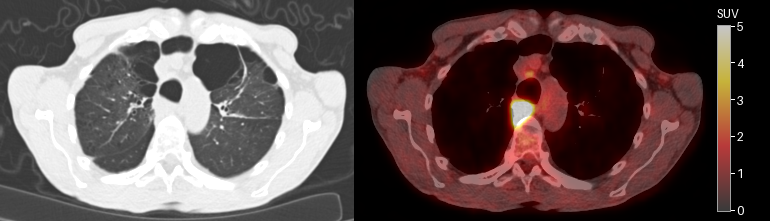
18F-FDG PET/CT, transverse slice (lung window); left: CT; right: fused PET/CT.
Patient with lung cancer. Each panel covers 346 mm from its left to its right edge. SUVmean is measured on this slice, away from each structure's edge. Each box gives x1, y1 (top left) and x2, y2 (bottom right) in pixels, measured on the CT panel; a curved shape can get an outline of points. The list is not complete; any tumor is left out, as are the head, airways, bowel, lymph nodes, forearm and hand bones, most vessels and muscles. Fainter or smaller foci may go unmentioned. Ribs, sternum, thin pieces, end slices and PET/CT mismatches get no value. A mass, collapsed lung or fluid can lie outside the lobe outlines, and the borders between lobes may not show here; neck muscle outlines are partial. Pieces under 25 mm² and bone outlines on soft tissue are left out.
The slice passes through the chest.
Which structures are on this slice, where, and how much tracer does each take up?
Lower lobe of the left lung x1=188 y1=125 x2=279 y2=176: mean SUV 0.4. The lower lobe of the right lung is at x1=93 y1=131 x2=151 y2=172, mean SUV 0.4. Upper lobe of the left lung, x1=205 y1=49 x2=284 y2=136, mean SUV 0.4. Upper lobe of the right lung, x1=74 y1=42 x2=155 y2=157 and x1=154 y1=47 x2=161 y2=56, mean SUV 0.3. The aorta is at x1=186 y1=90 x2=207 y2=130, mean SUV 1.3. Left paraspinal muscles, x1=174 y1=179 x2=198 y2=195, mean SUV 0.7. The right paraspinal muscles are at x1=140 y1=179 x2=164 y2=193, mean SUV 1.0. The left clavicle is at x1=200 y1=24 x2=219 y2=40. Right clavicle: x1=149 y1=19 x2=168 y2=37. The left scapula is at outline 306,120 319,122 319,127 306,135 302,149 270,181 266,193 253,195 254,191 263,187 293,157 302,143 303,124. Right scapula: outline 37,110 52,112 53,136 68,155 74,175 85,184 84,186 77,185 70,172 67,157 52,140 49,123 36,117. Sternum at x1=192 y1=18 x2=203 y2=29 and x1=169 y1=17 x2=179 y2=25. Vertebrae (parts of three levels) x1=160 y1=116 x2=182 y2=129 and x1=153 y1=127 x2=185 y2=159 and x1=154 y1=164 x2=165 y2=175 and x1=173 y1=165 x2=182 y2=173 and x1=163 y1=174 x2=175 y2=190 and x1=136 y1=176 x2=153 y2=186 and x1=185 y1=177 x2=201 y2=186: mean SUV 2.0. Right ribs: x1=110 y1=31 x2=142 y2=49 and x1=80 y1=67 x2=92 y2=79 and x1=68 y1=94 x2=73 y2=109 and x1=69 y1=125 x2=76 y2=142 and x1=79 y1=157 x2=88 y2=169 and outline 147,158 151,168 135,181 108,183 103,179 103,177 130,171 134,173. Left ribs: x1=233 y1=28 x2=259 y2=53 and x1=276 y1=73 x2=287 y2=87 and x1=285 y1=103 x2=290 y2=118 and x1=276 y1=133 x2=284 y2=147 and outline 187,159 199,171 232,186 225,189 205,185 185,169 184,163 and x1=251 y1=162 x2=267 y2=175.
There is a focus of increased uptake in the chest, near the midline, next to the upper lobe of the right lung and the spine (peak above the display maximum of SUV 5), at x1=152 y1=100 x2=176 y2=128.